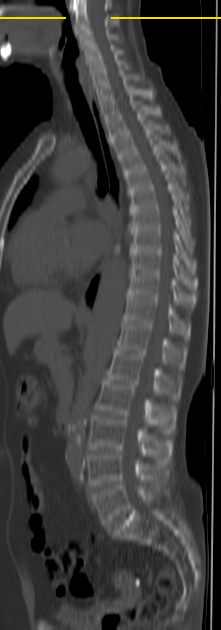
The yellow line on this side view shows where the following axial slice lies.
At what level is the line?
The line crosses the C2 vertebral body.
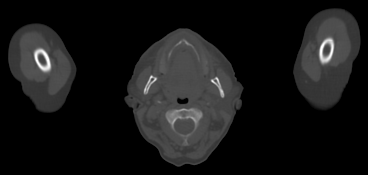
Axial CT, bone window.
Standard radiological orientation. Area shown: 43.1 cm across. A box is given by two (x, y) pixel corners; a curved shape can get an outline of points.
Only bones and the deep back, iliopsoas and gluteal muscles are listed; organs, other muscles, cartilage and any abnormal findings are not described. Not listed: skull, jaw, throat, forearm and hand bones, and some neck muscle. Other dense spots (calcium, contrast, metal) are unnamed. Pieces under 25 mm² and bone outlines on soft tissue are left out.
On this slice:
C2 vertebra: (167, 108)-(201, 128) and (180, 134)-(189, 145)
Left humerus: (319, 36)-(334, 63)
Right humerus: (34, 46)-(50, 72)